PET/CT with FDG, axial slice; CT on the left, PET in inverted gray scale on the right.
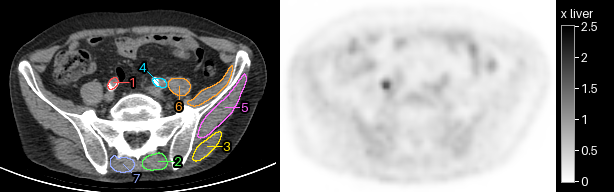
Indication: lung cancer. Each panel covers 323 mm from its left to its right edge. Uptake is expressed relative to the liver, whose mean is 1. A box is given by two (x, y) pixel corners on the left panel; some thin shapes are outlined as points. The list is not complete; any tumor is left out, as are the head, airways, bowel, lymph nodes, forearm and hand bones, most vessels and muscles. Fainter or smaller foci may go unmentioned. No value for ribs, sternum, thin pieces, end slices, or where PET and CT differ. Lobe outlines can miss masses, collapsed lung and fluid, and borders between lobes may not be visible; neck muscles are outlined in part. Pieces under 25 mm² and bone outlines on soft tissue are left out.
Pelvic level.
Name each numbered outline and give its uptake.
1: right iliac artery
2: left paraspinal muscles, about 0.3 x liver
3: left gluteus maximus, about 0.2 x liver
4: left iliac artery
5: left gluteus medius, about 0.3 x liver
6: left psoas and iliacus, about 0.3 x liver
7: right paraspinal muscles, about 0.4 x liver
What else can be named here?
Left iliac vein: (146, 85)-(163, 98)
Right iliac vein: (104, 90)-(114, 101)
Right gluteus maximus: (50, 138)-(86, 169); about 0.3 x liver
Right gluteus medius: outline (22, 82) (75, 130) (79, 138) (78, 144) (46, 128) (34, 117) (24, 99); about 0.3 x liver
Right psoas muscle: (81, 82)-(103, 105); about 0.3 x liver
Right iliacus muscle: outline (41, 87) (63, 100) (86, 106) (86, 109) (81, 112) (64, 109) (51, 101) (43, 93)
Left iliac bone: outline (240, 51) (246, 54) (249, 63) (234, 84) (200, 116) (189, 153) (179, 167) (173, 168) (170, 149) (174, 136) (185, 123) (186, 108) (204, 106) (225, 89); about 0.5 x liver
Right iliac bone: outline (22, 62) (29, 64) (38, 88) (54, 104) (71, 114) (81, 115) (87, 112) (88, 123) (100, 138) (106, 153) (104, 173) (99, 172) (86, 156) (73, 124) (36, 94) (28, 84) (19, 69); about 0.6 x liver
Sacrum: (89, 108)-(185, 158); about 0.5 x liver
Vertebra: (111, 95)-(160, 117); about 0.5 x liver